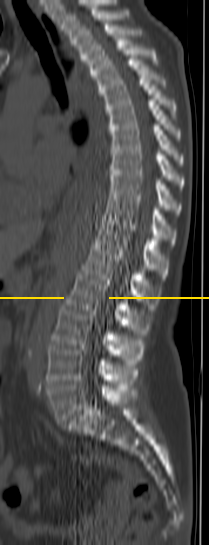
Sagittal CT along the spine; the yellow line, broken over the vertebra, marks the level of the next picture.
The line crosses the L2 vertebral body.
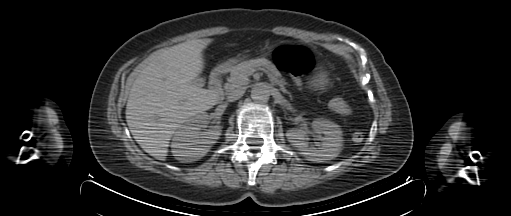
Axial CT, soft-tissue window.
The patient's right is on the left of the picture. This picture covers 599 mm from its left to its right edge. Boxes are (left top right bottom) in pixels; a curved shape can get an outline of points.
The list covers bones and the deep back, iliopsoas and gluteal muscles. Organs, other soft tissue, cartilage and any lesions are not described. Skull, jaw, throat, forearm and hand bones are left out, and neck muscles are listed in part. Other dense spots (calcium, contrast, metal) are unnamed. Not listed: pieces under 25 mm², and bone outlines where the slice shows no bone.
Part of L1: outline 264,154 268,161 259,166 254,176 254,183 250,184 249,166 255,164 and (239 153 248 160). The L2 vertebra is at (219 105 285 163). The left rib 11 is at (370 123 376 140). The left rib 12 is at (325 165 338 170). The left paraspinal muscles are at (259 157 313 191). Right paraspinal muscles at (190 161 245 186). Left psoas muscle: (278 127 281 138). The right psoas muscle is at (226 123 232 139).